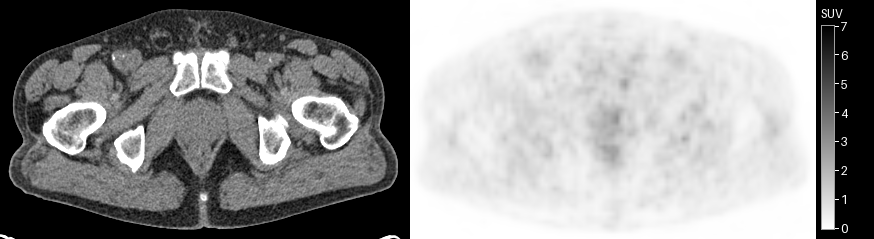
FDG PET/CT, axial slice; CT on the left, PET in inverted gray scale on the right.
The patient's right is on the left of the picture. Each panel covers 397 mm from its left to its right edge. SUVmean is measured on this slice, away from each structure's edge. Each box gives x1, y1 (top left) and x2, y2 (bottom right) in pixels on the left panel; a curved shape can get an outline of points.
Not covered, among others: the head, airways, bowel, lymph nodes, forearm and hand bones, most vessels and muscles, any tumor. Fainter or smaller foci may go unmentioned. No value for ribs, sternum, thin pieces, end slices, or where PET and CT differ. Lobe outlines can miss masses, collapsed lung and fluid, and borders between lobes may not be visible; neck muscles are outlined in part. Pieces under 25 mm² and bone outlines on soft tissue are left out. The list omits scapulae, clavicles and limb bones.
Pelvic level.
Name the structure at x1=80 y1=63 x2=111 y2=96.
Right iliopsoas muscle, mean SUV 0.7.
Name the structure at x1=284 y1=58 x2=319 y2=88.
Left iliopsoas muscle, mean SUV 0.8.
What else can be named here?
Right iliac or femoral vein: x1=126 y1=52 x2=139 y2=65
Right pelvic bone: x1=115 y1=126 x2=143 y2=171 and x1=169 y1=52 x2=199 y2=96; mean SUV 1.3
Left gluteus maximus: x1=221 y1=140 x2=377 y2=208; mean SUV 0.7
Left iliac or femoral vein: x1=257 y1=52 x2=268 y2=65
Right gluteus maximus: x1=30 y1=152 x2=180 y2=208; mean SUV 0.7
Coccyx or lowest sacrum: x1=200 y1=194 x2=206 y2=199
Right iliac or femoral artery: x1=112 y1=51 x2=123 y2=62
Left iliac or femoral artery: x1=269 y1=54 x2=280 y2=62
Left pelvic bone: x1=258 y1=115 x2=290 y2=164 and x1=201 y1=51 x2=231 y2=93; mean SUV 1.2